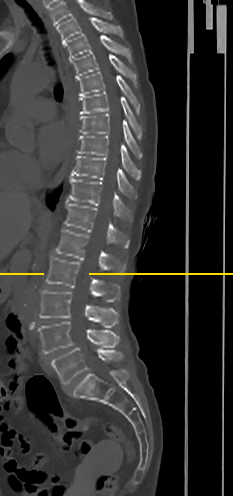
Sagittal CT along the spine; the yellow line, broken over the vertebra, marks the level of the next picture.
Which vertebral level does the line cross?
The line runs through the body of L2.
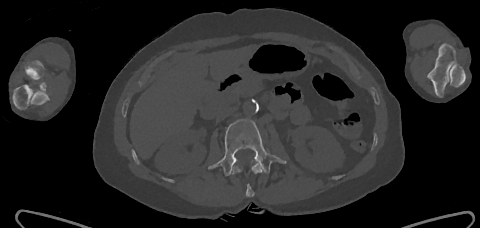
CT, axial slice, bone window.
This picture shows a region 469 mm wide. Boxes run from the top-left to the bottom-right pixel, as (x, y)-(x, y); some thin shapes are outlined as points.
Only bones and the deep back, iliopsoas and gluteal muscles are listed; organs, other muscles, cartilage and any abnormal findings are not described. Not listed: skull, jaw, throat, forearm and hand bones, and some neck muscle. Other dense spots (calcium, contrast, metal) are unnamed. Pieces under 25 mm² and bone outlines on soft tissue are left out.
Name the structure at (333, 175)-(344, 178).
Left 12th rib.
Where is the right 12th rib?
At (162, 176)-(173, 181).
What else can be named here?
Left 10th rib: (371, 87)-(378, 103)
Right deep back muscles: (181, 173)-(243, 204)
Left psoas: (268, 125)-(283, 152)
L2 vertebra: outline (237, 120) (254, 121) (265, 151) (285, 163) (272, 162) (266, 172) (259, 161) (254, 160) (253, 149) (240, 148) (233, 154) (236, 162) (227, 176) (221, 166) (208, 168) (222, 159) (226, 127)
Right humerus: (33, 86)-(49, 105)
Left 11th rib: (371, 133)-(377, 149)
Left humerus: (429, 41)-(457, 94)
Left deep back muscles: (258, 165)-(315, 201)
Part of L1: (246, 186)-(253, 196) and (252, 163)-(261, 172) and (232, 167)-(239, 172)
Right 10th rib: (122, 99)-(129, 115)
Right 11th rib: (131, 148)-(138, 163)
Right psoas: (210, 133)-(220, 158)